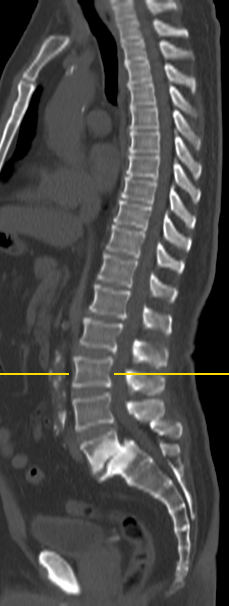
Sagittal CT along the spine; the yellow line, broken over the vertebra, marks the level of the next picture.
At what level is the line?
The slice is at L3.
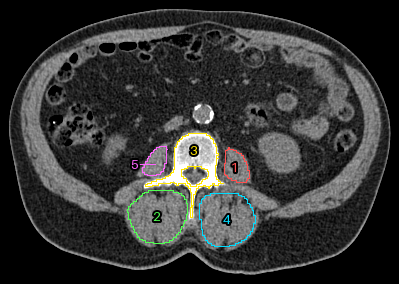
Axial CT, soft-tissue window.
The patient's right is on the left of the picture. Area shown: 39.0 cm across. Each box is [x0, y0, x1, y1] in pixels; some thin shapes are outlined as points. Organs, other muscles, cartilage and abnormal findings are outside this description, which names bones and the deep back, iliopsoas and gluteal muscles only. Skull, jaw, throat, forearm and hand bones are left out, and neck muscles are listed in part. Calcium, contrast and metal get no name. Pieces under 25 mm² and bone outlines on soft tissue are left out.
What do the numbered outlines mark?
1: left psoas
2: right deep back muscles
3: L3 vertebra
4: left deep back muscles
5: right psoas